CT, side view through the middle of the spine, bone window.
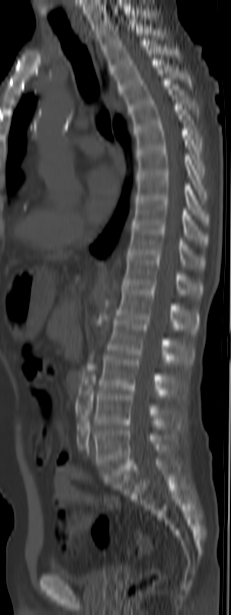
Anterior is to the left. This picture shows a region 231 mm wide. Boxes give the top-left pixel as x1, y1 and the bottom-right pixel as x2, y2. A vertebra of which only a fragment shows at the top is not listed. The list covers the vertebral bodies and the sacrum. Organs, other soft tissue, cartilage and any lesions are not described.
Vertebral bodies, top to bottom:
- C7: x1=82 y1=0 x2=96 y2=11 (only partly shown)
- T1: x1=90 y1=10 x2=107 y2=29
- T2: x1=97 y1=28 x2=119 y2=46
- T3: x1=106 y1=48 x2=129 y2=66
- T4: x1=114 y1=65 x2=140 y2=89
- T5: x1=123 y1=85 x2=150 y2=106
- T6: x1=131 y1=105 x2=158 y2=129
- T7: x1=136 y1=129 x2=164 y2=149
- T8: x1=138 y1=155 x2=167 y2=174
- T9: x1=137 y1=179 x2=168 y2=199
- T10: x1=135 y1=204 x2=166 y2=224
- T11: x1=129 y1=230 x2=163 y2=254
- T12: x1=124 y1=260 x2=157 y2=286
- L1: x1=120 y1=290 x2=153 y2=319
- L2: x1=109 y1=320 x2=146 y2=354
- L3: x1=102 y1=355 x2=139 y2=389
- L4: x1=96 y1=395 x2=132 y2=424
- L5: x1=95 y1=430 x2=129 y2=464
- Sacrum and coccyx: x1=103 y1=455 x2=204 y2=604